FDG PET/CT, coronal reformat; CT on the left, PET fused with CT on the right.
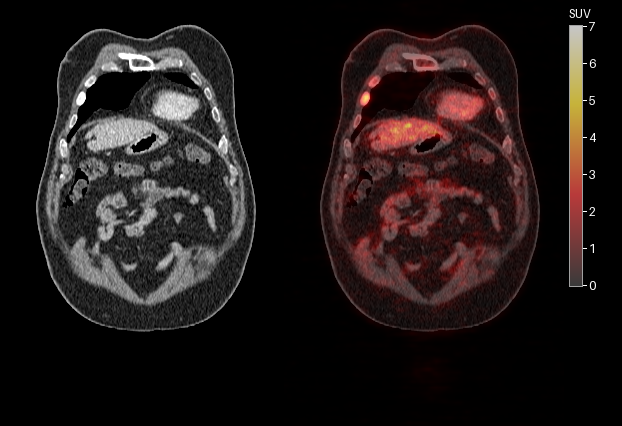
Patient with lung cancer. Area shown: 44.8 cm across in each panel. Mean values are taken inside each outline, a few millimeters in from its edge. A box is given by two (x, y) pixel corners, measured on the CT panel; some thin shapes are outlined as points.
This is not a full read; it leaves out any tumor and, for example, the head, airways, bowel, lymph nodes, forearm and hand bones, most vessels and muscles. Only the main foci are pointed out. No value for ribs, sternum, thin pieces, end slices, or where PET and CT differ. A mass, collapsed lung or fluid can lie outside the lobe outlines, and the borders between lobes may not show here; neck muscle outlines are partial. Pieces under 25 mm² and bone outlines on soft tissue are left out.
The plane lies in the front part of the trunk.
Structures:
- Liver: (86, 120)-(157, 151); mean SUV 2.6
- Middle lobe of the right lung: outline (141, 79) (146, 80) (133, 92) (127, 106) (118, 110) (113, 110) (112, 108) (96, 108) (92, 110) (68, 138) (70, 131) (75, 127) (79, 109) (87, 98) (87, 90) (93, 86) (94, 88) (118, 88); mean SUV 0.3
- Upper lobe of the left lung: (169, 75)-(193, 87)
- Upper lobe of the right lung: (94, 73)-(149, 87); mean SUV 0.3
- Stomach with its contents: (125, 131)-(167, 155); mean SUV 0.8
- Heart muscle: (190, 99)-(196, 110)
- Right ventricle: (152, 90)-(191, 121); mean SUV 2.0
- Sternum: (128, 53)-(153, 70)
- Right ribs: (86, 77)-(95, 85) and (76, 92)-(85, 104) and (70, 116)-(76, 128) and (59, 139)-(65, 145)
- Left ribs: (179, 62)-(181, 65) and (191, 73)-(200, 82) and (204, 88)-(210, 98) and (212, 107)-(218, 121) and (218, 135)-(226, 151)